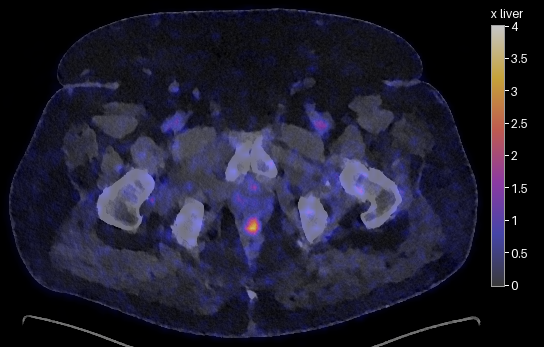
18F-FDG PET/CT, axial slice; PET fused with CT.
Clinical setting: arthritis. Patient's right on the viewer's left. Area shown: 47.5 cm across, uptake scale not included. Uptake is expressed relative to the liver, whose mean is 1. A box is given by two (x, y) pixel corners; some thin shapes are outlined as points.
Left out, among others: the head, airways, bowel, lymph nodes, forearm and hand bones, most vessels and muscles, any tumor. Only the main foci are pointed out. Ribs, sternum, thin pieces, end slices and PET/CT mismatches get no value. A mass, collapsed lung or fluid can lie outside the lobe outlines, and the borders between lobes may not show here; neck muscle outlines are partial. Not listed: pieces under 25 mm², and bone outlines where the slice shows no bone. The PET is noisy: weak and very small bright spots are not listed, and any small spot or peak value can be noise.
Pelvic level.
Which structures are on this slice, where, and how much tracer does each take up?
Structures:
- Left gluteus maximus: (275, 219)-(437, 305); mean uptake 0.2 times the liver's
- Right gluteus maximus: (58, 228)-(225, 310); mean uptake 0.2 times the liver's
- Left iliopsoas: (338, 126)-(367, 158); mean uptake 0.2 times the liver's
- Right iliopsoas: (132, 136)-(156, 164); mean uptake 0.3 times the liver's
- Left ischium: (298, 198)-(326, 243); mean uptake 0.4 times the liver's
- Left pubic bone: (250, 142)-(277, 180); mean uptake 0.4 times the liver's
- Right ischium: (172, 202)-(203, 249); mean uptake 0.3 times the liver's
- Right pubic bone: (226, 144)-(248, 181); mean uptake 0.3 times the liver's
- Left femur: (341, 159)-(401, 227); mean uptake 0.3 times the liver's
- Right femur: (98, 168)-(152, 230); mean uptake 0.2 times the liver's
There is increased uptake outside the named organs at (247, 220)-(257, 231) (peak uptake 3.4 times the liver's mean).